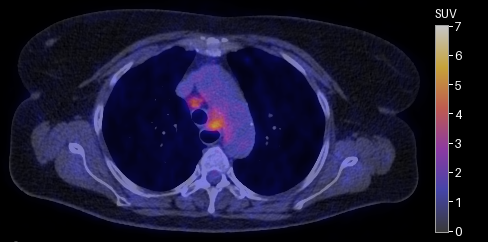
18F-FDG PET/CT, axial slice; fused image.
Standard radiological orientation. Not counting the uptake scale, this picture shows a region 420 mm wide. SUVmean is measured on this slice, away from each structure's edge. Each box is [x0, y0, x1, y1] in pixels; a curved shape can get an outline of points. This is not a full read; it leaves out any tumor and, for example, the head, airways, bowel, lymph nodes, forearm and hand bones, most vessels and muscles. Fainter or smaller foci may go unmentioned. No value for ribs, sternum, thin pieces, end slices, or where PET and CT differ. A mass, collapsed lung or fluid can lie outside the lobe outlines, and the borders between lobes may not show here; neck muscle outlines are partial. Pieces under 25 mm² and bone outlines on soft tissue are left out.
The slice passes through the chest.
[{"structure": "upper lobe of the left lung", "location": "[230, 50, 323, 194]", "uptake": "mean SUV 0.5"}, {"structure": "upper lobe of the right lung", "location": "[102, 49, 205, 189]", "uptake": "mean SUV 0.6"}, {"structure": "aorta", "location": "[196, 66, 254, 157]", "uptake": "mean SUV 1.7"}, {"structure": "left paraspinal muscles", "location": "[216, 192, 245, 211]", "uptake": "mean SUV 0.8"}, {"structure": "right paraspinal muscles", "location": "[178, 190, 208, 209]", "uptake": "mean SUV 0.8"}, {"structure": "left scapula", "location": "outline 350,156 356,158 354,164 344,167 332,184 305,201 299,208 296,207 298,202 318,192 330,183 337,175 342,162"}, {"structure": "right scapula", "location": "outline 70,143 76,143 82,147 88,169 124,198 127,203 117,203 115,194 87,171 79,154 70,150"}, {"structure": "sternum", "location": "[200, 38, 225, 55]"}, {"structure": "vertebrae (parts of two levels)", "location": "[201, 147, 228, 171] and [182, 170, 209, 195] and [218, 175, 243, 197] and [207, 187, 220, 212]"}, {"structure": "right ribs", "location": "[110, 62, 131, 85] and [95, 106, 101, 134] and outline 107,161 142,192 156,195 168,193 183,183 197,166 199,174 181,192 147,197 122,185"}, {"structure": "left ribs", "location": "[284, 55, 305, 74] and [318, 92, 329, 117] and outline 327,141 328,148 322,166 311,179 311,182 298,191 315,165 316,159 and [228, 168, 266, 200]"}]
A focus of increased uptake lies in the chest, near the midline, next to the aorta, at [207, 112, 221, 130]; SUV up to 5.4 here. A focus of increased uptake lies in the chest, right of the midline, next to the aorta, at [189, 98, 201, 107]; SUV up to 4.1 here.